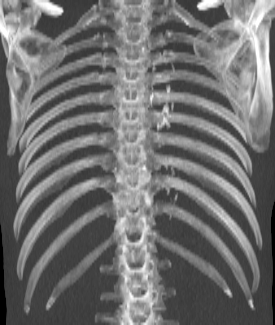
CT, coronal projection of the back half of the rib cage (maximum intensity).
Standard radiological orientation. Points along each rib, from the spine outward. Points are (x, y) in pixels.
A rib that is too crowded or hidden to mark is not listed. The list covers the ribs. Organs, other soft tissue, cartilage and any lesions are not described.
Right 1st rib: (104, 11) (84, 17)
Left 1st rib: (162, 7) (183, 11)
Right 2nd rib: (104, 22) (84, 28) (63, 36)
Left 2nd rib: (163, 18) (204, 27)
Right 3rd rib: (105, 41) (84, 44)
Left 3rd rib: (163, 39) (184, 37)
Right 4th rib: (104, 60) (83, 62) (61, 71)
Left 4th rib: (163, 58) (183, 56)
Right 5th rib: (102, 78) (81, 80) (60, 89)
Left 5th rib: (161, 77) (182, 74) (202, 80)
Right 6th rib: (102, 97) (81, 99) (60, 108)
Left 6th rib: (160, 97) (181, 97) (202, 103)
Right 7th rib: (102, 116) (81, 119) (61, 127)
Left 7th rib: (160, 115) (181, 118) (202, 125)
Right 8th rib: (102, 138) (82, 141) (61, 151)
Left 8th rib: (161, 139) (182, 141) (203, 151)
Right 9th rib: (103, 158) (83, 164) (62, 175)
Left 9th rib: (162, 158) (183, 164) (204, 176)
Right 10th rib: (104, 182) (84, 188) (63, 202)
Left 10th rib: (162, 180) (184, 186) (205, 202)
Right 11th rib: (105, 207) (85, 219) (64, 236)
Left 11th rib: (164, 206) (185, 215) (206, 231)
Right 12th rib: (106, 243) (86, 261) (68, 279)
Left 12th rib: (164, 241) (186, 253) (208, 268)